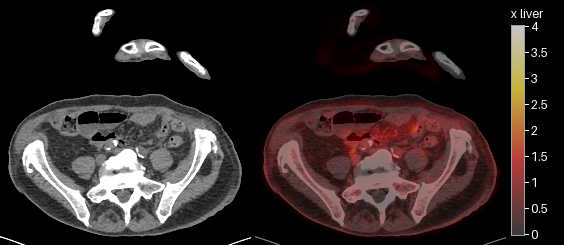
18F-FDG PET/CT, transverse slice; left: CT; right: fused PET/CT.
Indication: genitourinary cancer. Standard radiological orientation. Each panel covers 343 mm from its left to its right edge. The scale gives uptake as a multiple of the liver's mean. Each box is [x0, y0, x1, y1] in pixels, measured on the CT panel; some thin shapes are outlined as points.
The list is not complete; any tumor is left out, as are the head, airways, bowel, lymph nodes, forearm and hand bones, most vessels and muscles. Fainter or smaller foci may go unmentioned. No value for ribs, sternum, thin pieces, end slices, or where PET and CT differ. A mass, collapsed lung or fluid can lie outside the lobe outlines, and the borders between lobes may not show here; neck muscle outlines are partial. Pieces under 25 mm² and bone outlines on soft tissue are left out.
Pelvis.
[{"structure": "left iliac artery", "location": "[136, 146, 147, 158]"}, {"structure": "right iliac artery", "location": "[105, 141, 116, 150]"}, {"structure": "left iliac vein", "location": "[113, 149, 134, 155]"}, {"structure": "right iliac vein", "location": "[96, 154, 105, 164]"}, {"structure": "left deep back muscles", "location": "[131, 208, 155, 229]", "uptake": "mean uptake 0.3 times the liver's"}, {"structure": "right deep back muscles", "location": "[92, 207, 122, 230]", "uptake": "mean uptake 0.3 times the liver's"}, {"structure": "left gluteus medius", "location": "outline 213,152 217,153 215,158 220,163 213,183 201,194 191,197 179,208 175,208 177,199 194,179 211,173", "uptake": "mean uptake 0.3 times the liver's"}, {"structure": "right gluteus medius", "location": "outline 33,173 39,174 45,182 60,193 72,207 72,211 36,184 31,176", "uptake": "mean uptake 0.3 times the liver's"}, {"structure": "left iliacus", "location": "outline 193,144 195,145 195,153 188,171 175,181 168,180 167,176 189,155", "uptake": "mean uptake 0.4 times the liver's"}, {"structure": "left psoas", "location": "[150, 150, 171, 169]", "uptake": "mean uptake 0.4 times the liver's"}, {"structure": "right psoas", "location": "[73, 157, 94, 176]", "uptake": "mean uptake 0.3 times the liver's"}, {"structure": "right iliacus", "location": "outline 51,163 58,171 71,179 76,185 72,187 63,183 53,172"}, {"structure": "left ilium", "location": "outline 197,128 213,134 216,148 204,157 195,175 174,200 169,215 163,222 160,222 156,211 167,184 178,183 186,176 193,163 196,154 194,130", "uptake": "mean uptake 0.5 times the liver's"}, {"structure": "right ilium", "location": "outline 35,140 42,142 46,163 57,179 68,188 77,190 83,198 88,211 87,226 77,217 74,208 59,190 47,181 30,162 28,164 30,171 23,164 24,149", "uptake": "mean uptake 0.5 times the liver's"}, {"structure": "sacrum", "location": "[87, 171, 164, 217]", "uptake": "mean uptake 0.5 times the liver's"}, {"structure": "vertebra", "location": "[108, 160, 134, 169]"}]